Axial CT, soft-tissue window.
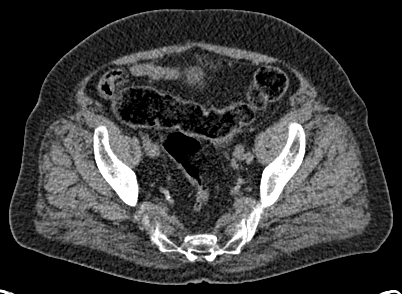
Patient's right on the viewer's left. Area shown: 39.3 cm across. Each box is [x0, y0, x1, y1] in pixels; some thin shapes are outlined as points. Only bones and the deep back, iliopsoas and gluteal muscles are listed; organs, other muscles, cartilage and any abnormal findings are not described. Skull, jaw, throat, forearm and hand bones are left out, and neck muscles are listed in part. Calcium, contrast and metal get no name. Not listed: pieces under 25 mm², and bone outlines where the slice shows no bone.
Pelvis.
[{"structure": "left ilium", "location": "outline 294,122 303,131 302,160 276,200 262,208 254,232 249,235 247,219 261,203 264,168 283,150 288,141 289,127"}, {"structure": "right ilium", "location": "[94, 127, 137, 206]"}, {"structure": "sacrum", "location": "outline 241,222 250,238 239,252 217,253 211,261 204,257 205,252 195,252 196,258 189,260 179,250 161,250 152,240 157,227 177,247 187,236 211,234 216,238 217,246 222,248 238,232"}, {"structure": "left gluteus maximus", "location": "[243, 205, 365, 264]"}, {"structure": "right gluteus maximus", "location": "[37, 207, 159, 266]"}, {"structure": "left gluteus medius", "location": "[277, 124, 359, 213]"}, {"structure": "right gluteus medius", "location": "[44, 142, 100, 210] and [110, 210, 117, 213]"}, {"structure": "left gluteus minimus", "location": "outline 318,124 331,125 319,163 305,180 288,189 288,182 308,153 311,131"}, {"structure": "right gluteus minimus", "location": "outline 75,130 85,134 91,160 113,190 113,196 95,190 78,170 69,146 70,133"}, {"structure": "left iliopsoas", "location": "[254, 104, 310, 161]"}, {"structure": "right iliopsoas", "location": "[86, 114, 139, 164]"}]